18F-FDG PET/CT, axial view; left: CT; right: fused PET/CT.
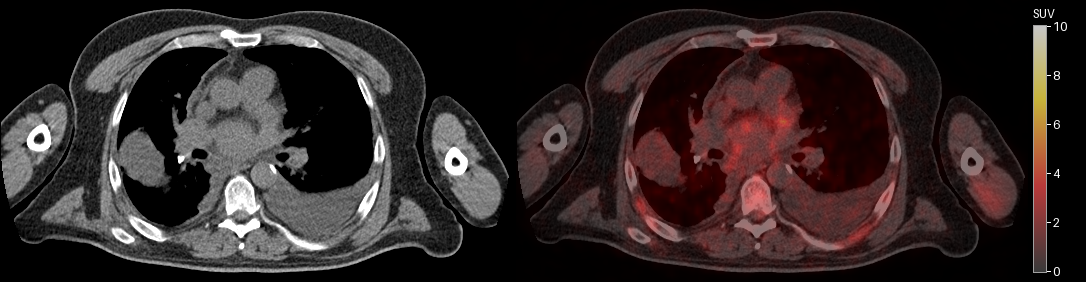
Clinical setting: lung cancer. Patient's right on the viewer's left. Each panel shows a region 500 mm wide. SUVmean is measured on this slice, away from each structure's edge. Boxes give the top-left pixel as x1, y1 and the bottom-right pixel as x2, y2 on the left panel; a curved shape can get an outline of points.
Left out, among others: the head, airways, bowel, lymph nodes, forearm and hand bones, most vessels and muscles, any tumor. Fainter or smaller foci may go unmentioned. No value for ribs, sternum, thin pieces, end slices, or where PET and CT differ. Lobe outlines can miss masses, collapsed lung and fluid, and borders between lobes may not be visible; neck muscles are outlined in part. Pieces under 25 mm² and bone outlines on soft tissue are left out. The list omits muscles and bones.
Chest.
[{"structure": "left lower lobe", "location": "x1=280 y1=127 x2=371 y2=192", "uptake": "SUVmean 0.8"}, {"structure": "right lower lobe", "location": "x1=124 y1=163 x2=209 y2=225 and x1=165 y1=154 x2=178 y2=174", "uptake": "SUVmean 1.0"}, {"structure": "right middle lobe", "location": "x1=118 y1=80 x2=197 y2=150", "uptake": "SUVmean 0.8"}, {"structure": "left upper lobe", "location": "x1=244 y1=44 x2=370 y2=148", "uptake": "SUVmean 0.6"}, {"structure": "right upper lobe", "location": "x1=137 y1=47 x2=225 y2=85", "uptake": "SUVmean 0.5"}, {"structure": "left atrium", "location": "x1=220 y1=126 x2=251 y2=151", "uptake": "SUVmean 1.6"}, {"structure": "aorta", "location": "x1=211 y1=78 x2=240 y2=108 and x1=251 y1=161 x2=277 y2=188", "uptake": "SUVmean 1.1"}, {"structure": "pulmonary artery", "location": "x1=241 y1=69 x2=273 y2=110 and x1=183 y1=135 x2=203 y2=151 and x1=295 y1=152 x2=303 y2=162", "uptake": "SUVmean 1.0"}]
Focal uptake in the chest, right of the midline, at x1=121 y1=200 x2=128 y2=212: peak SUV 3.3 in this picture.